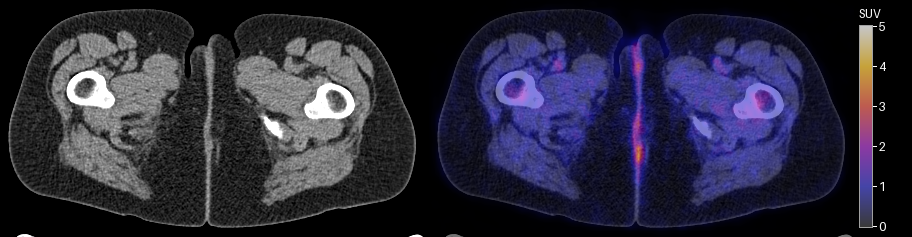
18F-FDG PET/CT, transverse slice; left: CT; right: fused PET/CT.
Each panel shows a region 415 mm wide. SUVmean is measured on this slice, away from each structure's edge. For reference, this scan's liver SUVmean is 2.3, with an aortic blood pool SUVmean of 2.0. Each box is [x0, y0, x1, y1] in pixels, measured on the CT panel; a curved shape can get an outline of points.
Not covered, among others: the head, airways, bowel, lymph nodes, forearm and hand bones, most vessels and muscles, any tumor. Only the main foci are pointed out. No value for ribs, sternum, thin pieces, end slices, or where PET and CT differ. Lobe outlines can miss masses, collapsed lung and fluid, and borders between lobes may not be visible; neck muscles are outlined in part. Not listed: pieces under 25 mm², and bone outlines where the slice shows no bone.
Pelvis.
[{"structure": "left gluteus maximus", "location": "[269, 137, 356, 199]", "uptake": "SUVmean 0.7"}, {"structure": "right gluteus maximus", "location": "[63, 128, 145, 193]", "uptake": "SUVmean 0.7"}, {"structure": "left ischium", "location": "[261, 116, 282, 138]"}, {"structure": "left femur", "location": "[305, 83, 353, 118]", "uptake": "SUVmean 1.4"}, {"structure": "right femur", "location": "[67, 70, 113, 107]", "uptake": "SUVmean 1.2"}]